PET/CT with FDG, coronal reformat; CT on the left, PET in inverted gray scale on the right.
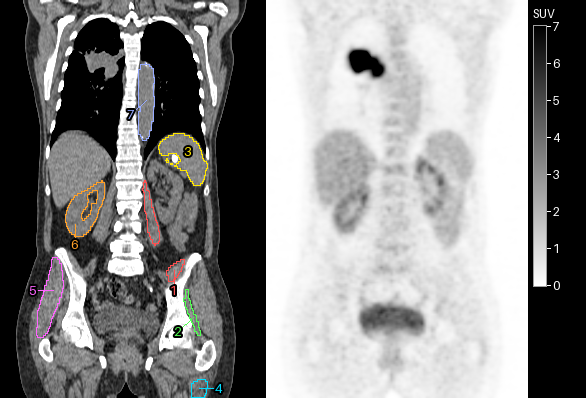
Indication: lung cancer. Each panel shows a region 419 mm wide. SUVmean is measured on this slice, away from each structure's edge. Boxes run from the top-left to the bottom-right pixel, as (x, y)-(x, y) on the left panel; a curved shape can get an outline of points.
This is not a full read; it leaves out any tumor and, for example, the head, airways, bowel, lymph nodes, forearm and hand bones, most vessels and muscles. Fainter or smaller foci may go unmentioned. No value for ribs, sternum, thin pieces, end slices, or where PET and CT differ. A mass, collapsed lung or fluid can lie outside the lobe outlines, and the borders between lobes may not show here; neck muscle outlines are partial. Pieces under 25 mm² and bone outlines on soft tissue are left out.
The plane lies in the back part of the trunk.
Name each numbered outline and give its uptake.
1: left psoas and iliacus, SUVmean 0.7
2: left gluteus minimus, SUVmean 0.9
3: spleen, SUVmean 1.8
4: left gluteus maximus, SUVmean 0.5
5: right gluteus medius, SUVmean 0.7
6: right kidney, SUVmean 2.8
7: aorta, SUVmean 1.6
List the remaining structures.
Urinary bladder: (116, 308)-(157, 333) and (96, 312)-(105, 316); peak SUV 5.3 in this picture
Left kidney: (147, 160)-(182, 222); SUVmean 2.8
Liver: (48, 131)-(110, 207); SUVmean 2.2
Left lower lobe: (141, 47)-(204, 157); SUVmean 0.4
Right lower lobe: (50, 54)-(123, 159); SUVmean 0.5
Left upper lobe: (141, 23)-(192, 57); SUVmean 0.3
Right upper lobe: (72, 19)-(121, 55); SUVmean 0.4
Left deep back muscles: (135, 0)-(151, 16); SUVmean 0.9
Right deep back muscles: (112, 0)-(127, 16); SUVmean 0.9
Right gluteus maximus: (42, 364)-(62, 397) and (30, 310)-(36, 337); SUVmean 0.6
Left gluteus medius: (189, 261)-(218, 337); SUVmean 0.7
Right gluteus minimus: outline (66, 291) (68, 301) (65, 313) (61, 319) (59, 328) (54, 331) (57, 315) (60, 311) (60, 306) (62, 305) (62, 300)
Right psoas: (93, 180)-(114, 239); SUVmean 0.8
Right iliacus: (70, 255)-(85, 273)
Left ilium and acetabulum: outline (192, 253) (198, 253) (200, 258) (190, 270) (181, 291) (184, 313) (191, 324) (189, 328) (172, 329) (169, 332) (169, 337) (174, 344) (170, 348) (165, 346) (159, 350) (159, 342) (165, 326) (166, 315) (168, 314) (166, 289) (182, 277) (185, 265); SUVmean 1.0
Left inferior pubic (ischiopubic) ramus and ischium: (145, 357)-(151, 369)
Right ilium and acetabulum: outline (57, 248) (63, 248) (73, 271) (84, 282) (84, 299) (81, 309) (92, 340) (92, 348) (76, 344) (74, 341) (77, 337) (76, 332) (73, 329) (65, 331) (62, 328) (62, 319) (70, 301) (70, 283) (62, 261) (55, 254); SUVmean 0.9
Right inferior pubic (ischiopubic) ramus and ischium: (99, 355)-(106, 367)
Sacrum: (107, 257)-(142, 275); SUVmean 1.6
Left clavicle: (195, 2)-(203, 7)
Right clavicle: (67, 0)-(76, 3)
Left femur: (195, 340)-(215, 371) and (169, 325)-(192, 348); SUVmean 0.5
Right femur: (38, 338)-(51, 361) and (63, 327)-(79, 343); SUVmean 0.4
Left scapula: outline (195, 24) (206, 24) (207, 63) (215, 84) (215, 104) (212, 102) (210, 93) (204, 45) (202, 38) (194, 29) and (210, 2)-(226, 16); SUVmean 0.7
Right scapula: outline (60, 11) (65, 15) (73, 15) (73, 18) (71, 22) (65, 24) (61, 32) (51, 73) (48, 98) (44, 98) (44, 71) (46, 70) (49, 56) (54, 52) and (41, 0)-(58, 3); SUVmean 0.8
Vertebrae (parts of 17 levels): (129, 4)-(132, 8) and (126, 11)-(137, 20) and (116, 17)-(128, 25) and (133, 17)-(149, 25) and (123, 34)-(139, 48) and (124, 49)-(139, 61) and (126, 62)-(139, 74) and (126, 75)-(135, 85) and (123, 88)-(134, 98) and (121, 101)-(134, 114) and (119, 115)-(135, 129) and (117, 130)-(137, 144) and (116, 145)-(140, 159) and (116, 161)-(141, 177) and (116, 182)-(141, 198) and (117, 201)-(140, 219) and (114, 222)-(121, 230) and (119, 222)-(139, 239) and (110, 240)-(142, 256); SUVmean 1.7
Right ribs: (82, 15)-(114, 23) and (70, 32)-(75, 40) and (120, 32)-(123, 37) and (65, 47)-(71, 55) and (62, 62)-(66, 70) and (58, 81)-(62, 91) and (56, 99)-(59, 110) and (50, 120)-(54, 132) and (46, 146)-(48, 157) and (46, 184)-(48, 194)
Left ribs: (149, 17)-(175, 23) and (140, 32)-(142, 37) and (185, 36)-(192, 44) and (193, 54)-(198, 63) and (197, 71)-(201, 80) and (199, 88)-(203, 98) and (199, 105)-(202, 115) and (201, 122)-(204, 134) and (206, 146)-(208, 159) and (204, 186)-(208, 194)
Increased uptake in or close to the urinary bladder lies at (96, 306)-(156, 328); peak SUV 5.7 in this picture. On PET there is increased uptake at (172, 178)-(176, 185), in or next to the left kidney (peak SUV 4.5 in this picture). On PET there is increased uptake at (96, 195)-(99, 200), in or next to the right kidney (peak SUV 4.6 in this picture).
An area of increased uptake lies in the right lung field, in or next to the right lower lobe, covering (81, 49)-(118, 78); peak above SUV 7, the top of the scale.